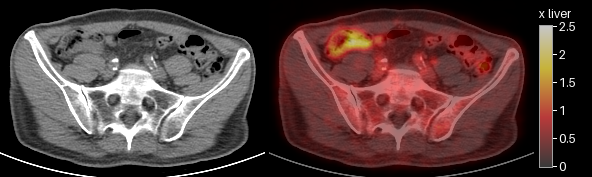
18F-FDG PET/CT, axial slice; CT on the left, PET fused with CT on the right.
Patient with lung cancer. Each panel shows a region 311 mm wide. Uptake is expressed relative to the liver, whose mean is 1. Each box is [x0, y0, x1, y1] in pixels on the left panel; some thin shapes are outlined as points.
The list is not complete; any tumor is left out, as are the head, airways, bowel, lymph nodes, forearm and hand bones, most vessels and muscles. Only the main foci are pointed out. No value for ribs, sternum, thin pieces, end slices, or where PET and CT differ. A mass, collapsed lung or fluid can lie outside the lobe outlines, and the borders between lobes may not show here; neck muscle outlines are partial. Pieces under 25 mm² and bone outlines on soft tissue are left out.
The slice passes through the pelvis.
On this slice:
Left iliac artery: [145, 55, 155, 65]
Right iliac artery: [109, 57, 117, 68]
Left iliac vein: [147, 63, 165, 80]
Right iliac vein: [103, 65, 113, 77]
Left deep back muscles: [134, 134, 156, 152]; mean uptake 0.3 times the liver's
Right deep back muscles: [100, 133, 124, 151]; mean uptake 0.3 times the liver's
Left gluteus maximus: [167, 126, 217, 154]; mean uptake 0.3 times the liver's
Right gluteus maximus: [37, 112, 92, 153]; mean uptake 0.3 times the liver's
Left gluteus medius: outline 244,72 248,75 247,87 224,117 198,127 188,126 205,105 224,92; mean uptake 0.3 times the liver's
Right gluteus medius: outline 18,55 23,56 32,71 63,101 71,114 71,121 64,122 53,117 31,99 16,69 15,59; mean uptake 0.4 times the liver's
Right gluteus minimus: outline 26,45 29,47 36,63 56,89 33,71 26,58
Left iliopsoas: [164, 56, 227, 94]; mean uptake 0.3 times the liver's
Right iliopsoas: [50, 54, 103, 81]; mean uptake 0.4 times the liver's
Left ilium: outline 240,49 245,49 249,57 232,79 191,115 177,138 163,140 164,124 168,116 180,106 185,97 200,96 218,84 228,74; mean uptake 0.7 times the liver's
Right ilium: outline 29,31 34,33 55,71 65,80 82,88 81,93 92,121 90,133 81,127 63,91 40,66 31,44 24,37; mean uptake 0.7 times the liver's
Sacrum: [83, 69, 182, 148]; mean uptake 0.7 times the liver's
There is increased uptake outside the named organs at [80, 39, 86, 44] (peak uptake 2.2 times the liver's mean).